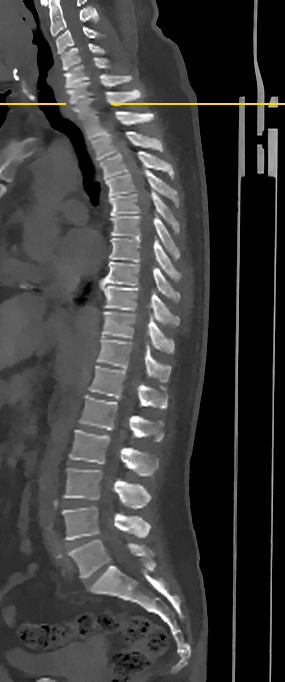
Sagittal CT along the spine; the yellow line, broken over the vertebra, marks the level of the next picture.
The line runs through the body of C7.
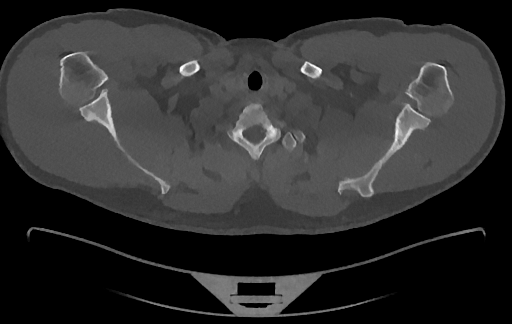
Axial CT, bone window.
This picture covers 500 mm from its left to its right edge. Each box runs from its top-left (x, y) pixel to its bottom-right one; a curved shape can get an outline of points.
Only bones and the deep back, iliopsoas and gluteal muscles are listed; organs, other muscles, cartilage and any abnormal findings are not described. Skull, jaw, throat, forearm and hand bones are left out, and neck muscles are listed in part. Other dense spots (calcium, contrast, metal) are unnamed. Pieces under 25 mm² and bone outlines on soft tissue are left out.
Anatomy:
C7: outline (249, 109) (264, 112) (271, 122) (268, 130) (256, 127) (238, 132) (249, 145) (257, 149) (269, 135) (278, 135) (277, 140) (267, 145) (258, 156) (252, 156) (246, 148) (235, 144) (228, 131) (219, 130) (219, 126) (234, 129) (241, 114)
Part of T1: (279, 132) to (295, 150) and (215, 138) to (221, 148)
Left rib 1: (295, 130) to (305, 142)
Left clavicle: (298, 60) to (321, 78)
Right clavicle: (181, 59) to (203, 76)
Left humerus: (408, 62) to (453, 116)
Right humerus: (60, 51) to (105, 104)
Left scapula: outline (405, 103) (413, 103) (430, 115) (429, 125) (424, 130) (414, 131) (406, 144) (389, 158) (370, 184) (369, 196) (350, 191) (342, 194) (339, 191) (342, 183) (363, 177) (390, 150) (396, 139) (396, 122)
Right scapula: outline (101, 88) (106, 88) (115, 136) (123, 150) (141, 168) (168, 186) (165, 193) (161, 193) (155, 180) (130, 164) (109, 133) (99, 125) (84, 121) (80, 113) (81, 103)
Left paraspinal muscles: (263, 147) to (293, 186)
Right paraspinal muscles: (218, 146) to (248, 183)